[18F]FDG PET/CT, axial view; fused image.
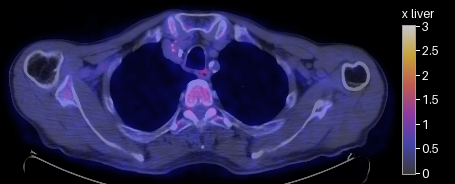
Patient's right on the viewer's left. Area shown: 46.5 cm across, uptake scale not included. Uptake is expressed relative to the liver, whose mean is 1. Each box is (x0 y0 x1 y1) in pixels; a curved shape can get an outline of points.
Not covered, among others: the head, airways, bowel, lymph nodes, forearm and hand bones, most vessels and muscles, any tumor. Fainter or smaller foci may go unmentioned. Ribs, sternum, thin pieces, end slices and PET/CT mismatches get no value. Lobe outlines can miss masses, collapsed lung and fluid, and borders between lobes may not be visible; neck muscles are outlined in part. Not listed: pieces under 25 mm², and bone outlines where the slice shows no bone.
The slice passes through the chest.
| Structure | Location | Uptake |
|---|---|---|
| left upper lobe | (212 43 286 124) | mean uptake 0.2 times the liver's |
| right upper lobe | (112 44 194 130) | mean uptake 0.3 times the liver's |
| left deep back muscles | (205 126 230 146) | mean uptake 0.3 times the liver's |
| right deep back muscles | (171 128 198 148) | mean uptake 0.4 times the liver's |
| left clavicle | (215 21 226 38) | - |
| right clavicle | (168 18 176 34) | - |
| left humerus | (342 62 369 90) | mean uptake 0.2 times the liver's |
| right humerus | (24 50 61 88) | mean uptake 0.2 times the liver's |
| left scapula | outline 319,100 328,100 331,103 320,118 310,119 283,147 253,157 260,148 287,140 307,120 | - |
| right scapula | outline 67,76 72,83 81,109 91,125 107,141 130,152 140,154 142,156 140,161 131,154 107,144 94,131 77,107 62,105 55,93 58,86 | mean uptake 0.7 times the liver's |
| sternum | (174 13 222 32) | - |
| vertebrae (parts of three levels) | (190 80 205 85) and (185 84 212 105) and (205 109 214 118) and (184 111 196 120) and (211 117 225 127) and (193 119 205 127) and (173 119 191 133) | mean uptake 1.1 times the liver's |
| right ribs | (143 33 152 43) and (180 93 183 100) and (105 95 112 112) and outline 178,104 183,109 177,121 170,129 155,137 145,137 143,141 136,140 120,129 119,126 122,125 141,132 154,133 172,119 | - |
| left ribs | (236 31 252 42) and (277 57 289 73) and (286 92 295 107) and outline 218,108 247,127 260,126 277,120 281,120 281,124 271,132 253,135 231,124 | - |